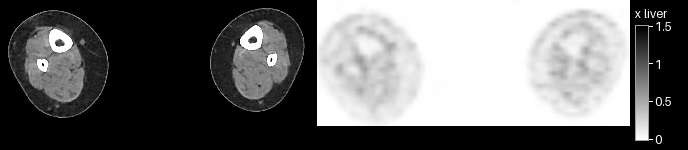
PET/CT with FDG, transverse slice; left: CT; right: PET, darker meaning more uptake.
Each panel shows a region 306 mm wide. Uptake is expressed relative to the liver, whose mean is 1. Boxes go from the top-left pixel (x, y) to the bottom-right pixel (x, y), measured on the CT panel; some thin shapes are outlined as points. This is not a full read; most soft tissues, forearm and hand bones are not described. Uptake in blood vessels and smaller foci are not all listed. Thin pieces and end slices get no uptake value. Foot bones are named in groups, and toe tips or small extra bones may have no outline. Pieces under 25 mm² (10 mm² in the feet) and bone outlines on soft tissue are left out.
Lower legs.
On this slice:
- Left fibula: (267, 54) to (276, 67)
- Right fibula: (36, 58) to (48, 71)
- Left tibia: (241, 25) to (263, 50); mean uptake 0.2 times the liver's
- Right tibia: (49, 29) to (72, 53); mean uptake 0.2 times the liver's